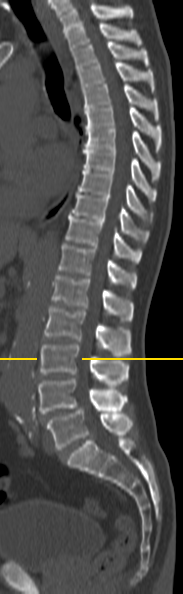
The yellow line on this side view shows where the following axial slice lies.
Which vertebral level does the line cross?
Level: L3.
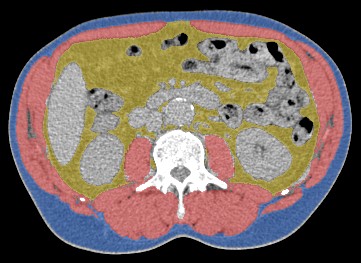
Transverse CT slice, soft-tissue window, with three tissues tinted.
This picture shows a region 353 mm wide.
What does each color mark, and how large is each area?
Yellow: visceral fat, 145 cm²
Red: skeletal muscle, 180 cm²
Blue: subcutaneous fat, 103 cm²